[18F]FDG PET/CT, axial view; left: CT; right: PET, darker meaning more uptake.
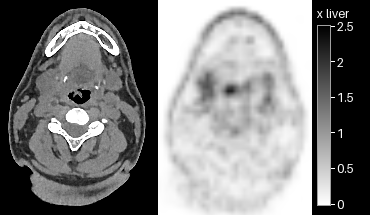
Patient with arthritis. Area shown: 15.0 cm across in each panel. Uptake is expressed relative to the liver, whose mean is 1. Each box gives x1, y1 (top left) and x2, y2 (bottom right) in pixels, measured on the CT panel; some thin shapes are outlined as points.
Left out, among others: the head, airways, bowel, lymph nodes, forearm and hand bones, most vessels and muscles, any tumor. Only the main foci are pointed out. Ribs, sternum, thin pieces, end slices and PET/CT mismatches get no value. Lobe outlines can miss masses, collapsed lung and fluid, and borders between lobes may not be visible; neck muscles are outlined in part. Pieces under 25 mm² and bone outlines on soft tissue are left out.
Level of the middle cervical spine.
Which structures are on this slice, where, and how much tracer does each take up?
The cervical vertebrae (parts of two levels) are at x1=68 y1=107 x2=86 y2=123 and x1=64 y1=113 x2=69 y2=120 and x1=48 y1=118 x2=61 y2=128 and x1=88 y1=120 x2=103 y2=129 and outline 53,127 63,130 73,140 80,138 85,133 95,132 100,127 103,127 103,131 98,136 87,137 81,143 78,152 74,151 70,154 68,141 60,132 51,132 50,129.
A focus of increased uptake lies at the level of the middle of the neck, near the midline, in front of the spine, at x1=66 y1=85 x2=79 y2=95; peak uptake 2.2 times the liver's mean. Focal uptake at the level of the middle of the neck, right of the midline, in front of the spine, at x1=41 y1=74 x2=54 y2=99: peak uptake 1.7 times the liver's mean.